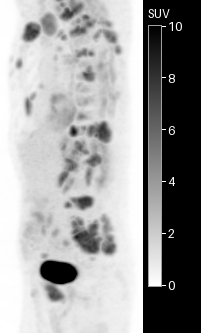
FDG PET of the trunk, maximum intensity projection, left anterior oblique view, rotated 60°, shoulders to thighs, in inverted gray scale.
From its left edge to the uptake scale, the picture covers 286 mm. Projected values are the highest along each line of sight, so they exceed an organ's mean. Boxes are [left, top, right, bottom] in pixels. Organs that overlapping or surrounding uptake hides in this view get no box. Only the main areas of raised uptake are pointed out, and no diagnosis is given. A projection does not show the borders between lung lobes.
Visible uptake, head to foot:
- Heart: [25, 74, 80, 135]; peak SUV 4.6 in this picture
- Liver: [16, 121, 81, 206]; projected value about SUV 1.6
- Left kidney: [80, 131, 117, 198]; peak SUV 5.7 in this picture
- Right kidney: [56, 139, 86, 203]; peak SUV 6.8 in this picture
- Urinary bladder: [38, 259, 81, 302]; peak above SUV 10, the top of the scale
There is a focus of increased uptake over the spine (peak SUV 9.3 in this picture), at [68, 125, 79, 137]. Increased uptake over the sacrum covers [70, 220, 103, 254] (peak SUV 8.9 in this picture). There is a focus of increased uptake over the spine (peak SUV 8.3 in this picture), at [70, 194, 94, 210]. Focal uptake over the left deep back muscles, at [86, 119, 111, 143]: peak SUV 8.2 in this picture. Increased uptake in the chest, near the midline covers [54, 0, 99, 38] (peak SUV 7.9 in this picture). Focal uptake over the sternum, at [20, 22, 41, 42]: peak SUV 7.9 in this picture.
There is also increased uptake at [42, 259, 51, 262] on this projection (peak SUV 8.4 in this picture).